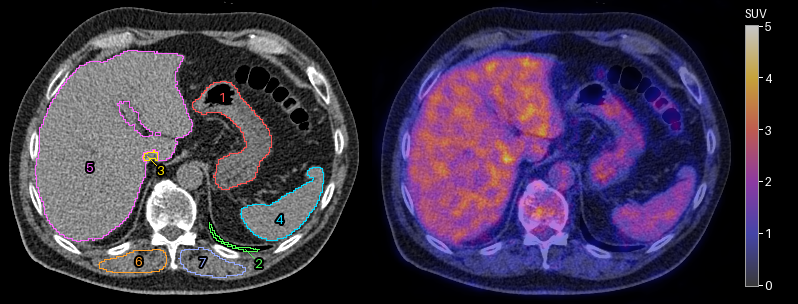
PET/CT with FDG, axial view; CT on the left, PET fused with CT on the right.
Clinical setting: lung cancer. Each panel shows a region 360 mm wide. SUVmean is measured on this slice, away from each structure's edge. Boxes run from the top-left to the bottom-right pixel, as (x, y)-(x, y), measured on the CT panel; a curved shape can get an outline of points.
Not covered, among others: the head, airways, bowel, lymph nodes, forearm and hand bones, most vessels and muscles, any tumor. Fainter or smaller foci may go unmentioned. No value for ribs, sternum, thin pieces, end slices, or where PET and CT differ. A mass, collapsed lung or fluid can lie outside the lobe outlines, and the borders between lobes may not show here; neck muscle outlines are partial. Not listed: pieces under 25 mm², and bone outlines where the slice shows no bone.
Abdomen.
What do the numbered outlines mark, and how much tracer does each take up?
1: stomach, SUVmean 1.6, below the liver
2: left lower lobe
3: inferior vena cava
4: spleen, SUVmean 1.9, below the liver
5: liver, SUVmean 2.5
6: right deep back muscles, SUVmean 0.8
7: left deep back muscles, SUVmean 0.8
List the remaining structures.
Aorta: (176, 162)-(203, 189); SUVmean 1.7, below the liver
Portal and splenic vein: (118, 102)-(134, 124)
Vertebra: (146, 181)-(195, 229) and outline (155, 235) (163, 236) (170, 242) (180, 236) (195, 237) (194, 243) (181, 243) (175, 247) (175, 268) (172, 268) (170, 266) (172, 258) (166, 245) (152, 243); SUVmean 2.1
Right ribs: (47, 68)-(68, 97) and (30, 132)-(37, 157) and (29, 182)-(40, 212) and (53, 235)-(78, 252) and (107, 243)-(129, 254)
Left ribs: (312, 76)-(328, 101) and (335, 130)-(343, 152) and (323, 182)-(334, 206) and (275, 235)-(302, 252) and (214, 245)-(239, 257)